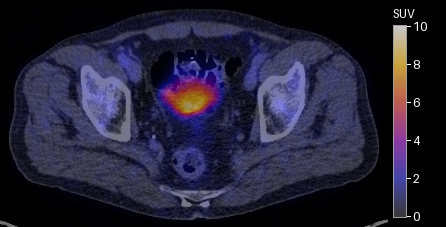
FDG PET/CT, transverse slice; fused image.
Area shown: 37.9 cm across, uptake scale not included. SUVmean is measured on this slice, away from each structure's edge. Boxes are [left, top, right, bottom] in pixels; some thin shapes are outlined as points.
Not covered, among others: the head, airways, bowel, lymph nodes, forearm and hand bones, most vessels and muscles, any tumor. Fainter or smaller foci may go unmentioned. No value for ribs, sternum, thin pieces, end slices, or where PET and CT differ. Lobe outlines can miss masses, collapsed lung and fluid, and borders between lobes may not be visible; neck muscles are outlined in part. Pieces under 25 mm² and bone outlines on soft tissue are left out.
Pelvis.
[{"structure": "left external iliac or femoral artery", "location": "[252, 54, 265, 66]"}, {"structure": "right external iliac or femoral artery", "location": "[117, 54, 128, 65]"}, {"structure": "left external iliac vein", "location": "[245, 64, 256, 90]"}, {"structure": "right external iliac vein", "location": "[126, 60, 140, 82]"}, {"structure": "left gluteus maximus", "location": "outline 352,135 359,138 359,157 350,167 292,180 248,202 226,200 226,195 248,175 271,161 283,155 328,148", "uptake": "SUVmean 0.5"}, {"structure": "right gluteus maximus", "location": "outline 32,137 55,148 103,155 133,166 167,195 167,202 152,205 88,180 40,170 29,153", "uptake": "SUVmean 0.5"}, {"structure": "left gluteus medius", "location": "[294, 74, 356, 147]", "uptake": "SUVmean 0.7"}, {"structure": "right gluteus medius", "location": "[26, 80, 68, 145]", "uptake": "SUVmean 0.7"}, {"structure": "left gluteus minimus", "location": "outline 320,67 330,72 321,108 302,133 289,139 308,105", "uptake": "SUVmean 0.8"}, {"structure": "right gluteus minimus", "location": "outline 55,75 65,78 71,99 90,121 96,134 78,130 58,108 51,90", "uptake": "SUVmean 0.7"}, {"structure": "left iliopsoas", "location": "[261, 43, 316, 74]", "uptake": "SUVmean 0.7"}, {"structure": "right iliopsoas", "location": "[66, 47, 124, 79]", "uptake": "SUVmean 0.8"}, {"structure": "left ilium and acetabulum", "location": "[257, 61, 304, 140]", "uptake": "SUVmean 1.1"}, {"structure": "right ilium and acetabulum", "location": "[81, 66, 130, 140]", "uptake": "SUVmean 1.0"}, {"structure": "sacrum", "location": "outline 166,186 174,192 225,191 208,197 208,203 203,207 200,200 193,199 188,201 190,205 183,205 182,197 161,190"}]
There is also increased uptake at [164, 80, 216, 115] (peak SUV 9.3 in this picture).